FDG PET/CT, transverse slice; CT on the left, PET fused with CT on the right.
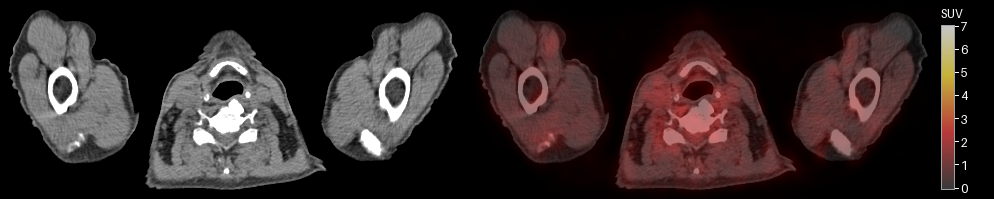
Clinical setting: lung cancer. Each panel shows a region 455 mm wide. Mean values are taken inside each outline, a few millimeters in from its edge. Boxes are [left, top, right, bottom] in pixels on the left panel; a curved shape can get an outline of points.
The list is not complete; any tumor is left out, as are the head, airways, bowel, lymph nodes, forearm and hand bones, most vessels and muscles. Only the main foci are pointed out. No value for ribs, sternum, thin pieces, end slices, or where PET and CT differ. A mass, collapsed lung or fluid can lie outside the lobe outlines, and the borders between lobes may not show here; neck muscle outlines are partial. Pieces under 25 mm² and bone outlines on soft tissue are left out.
Lower neck.
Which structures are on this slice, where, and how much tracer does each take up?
Left deep back muscles (part) [235, 146, 260, 171]: SUVmean 0.9. Right deep back muscles (part), [184, 147, 213, 170], SUVmean 1.0. Left humerus, [379, 68, 409, 122], SUVmean 0.8. Right humerus, [49, 67, 76, 114], SUVmean 0.8. Left scapula at [361, 131, 382, 155]. Right scapula at [69, 135, 83, 148]. Cervical vertebrae (parts of two levels) [200, 101, 254, 131] and [194, 129, 211, 139] and [240, 129, 256, 137] and [238, 137, 256, 142] and [195, 138, 214, 143]: SUVmean 1.5.